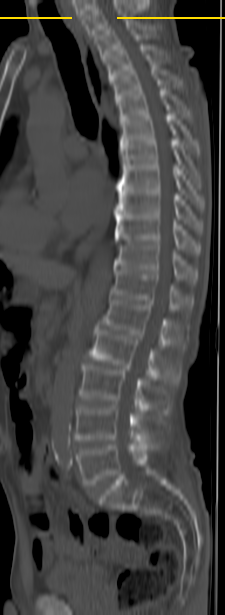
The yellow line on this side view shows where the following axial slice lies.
The line runs through the body of T1.
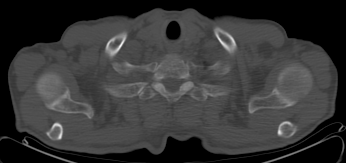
Axial CT, bone window.
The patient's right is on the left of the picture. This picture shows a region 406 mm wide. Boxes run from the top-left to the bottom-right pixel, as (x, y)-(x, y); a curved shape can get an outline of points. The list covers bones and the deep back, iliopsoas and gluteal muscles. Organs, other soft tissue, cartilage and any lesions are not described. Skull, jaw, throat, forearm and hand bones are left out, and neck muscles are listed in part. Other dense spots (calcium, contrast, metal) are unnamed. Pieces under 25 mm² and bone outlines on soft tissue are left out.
On this slice:
- T1 vertebra: (153, 60)-(189, 95) and (178, 86)-(188, 90)
- Part of T2: (183, 82)-(206, 100) and (140, 84)-(154, 99)
- Left 1st rib: (187, 61)-(228, 80)
- Left 2nd rib: (198, 83)-(226, 96)
- Right 1st rib: (114, 62)-(157, 73)
- Right 2nd rib: (112, 82)-(148, 96)
- Left clavicle: (215, 28)-(236, 55)
- Right clavicle: (105, 32)-(126, 60)
- Left humerus: (275, 63)-(312, 104)
- Right humerus: (36, 71)-(68, 104)
- Left scapula: (248, 88)-(292, 112) and (277, 120)-(297, 137)
- Right scapula: (46, 92)-(92, 117) and (47, 121)-(63, 139)
- Left deep back muscles: (176, 98)-(200, 122)
- Right deep back muscles: (142, 96)-(166, 121)